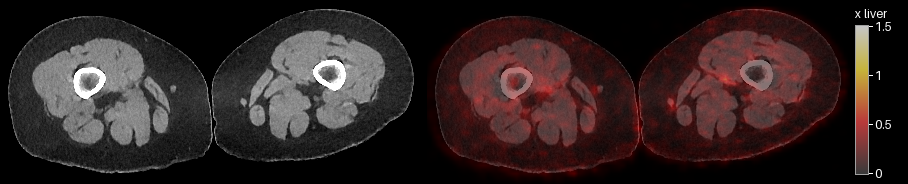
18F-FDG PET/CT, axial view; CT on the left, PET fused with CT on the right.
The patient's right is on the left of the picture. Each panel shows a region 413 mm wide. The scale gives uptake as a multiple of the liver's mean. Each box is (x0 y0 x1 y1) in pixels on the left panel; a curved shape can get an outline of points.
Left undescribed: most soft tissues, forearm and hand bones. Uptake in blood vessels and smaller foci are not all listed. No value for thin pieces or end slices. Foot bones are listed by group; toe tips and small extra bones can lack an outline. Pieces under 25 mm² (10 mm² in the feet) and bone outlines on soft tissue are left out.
The slice passes through the thighs.
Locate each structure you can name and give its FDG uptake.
| Structure | Location | Uptake |
|---|---|---|
| left femur | (314 58 347 90) | mean uptake 0.1 times the liver's |
| right femur | (73 66 106 97) | mean uptake 0.2 times the liver's |